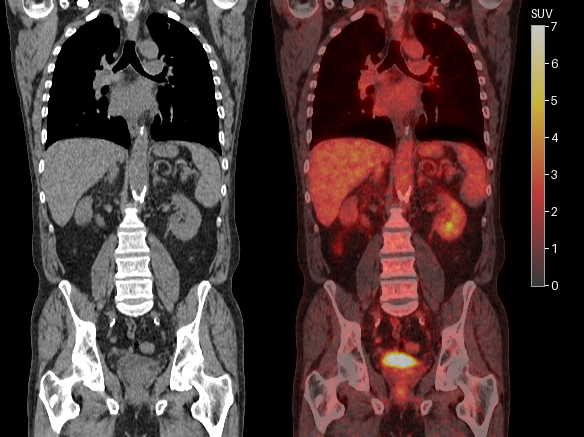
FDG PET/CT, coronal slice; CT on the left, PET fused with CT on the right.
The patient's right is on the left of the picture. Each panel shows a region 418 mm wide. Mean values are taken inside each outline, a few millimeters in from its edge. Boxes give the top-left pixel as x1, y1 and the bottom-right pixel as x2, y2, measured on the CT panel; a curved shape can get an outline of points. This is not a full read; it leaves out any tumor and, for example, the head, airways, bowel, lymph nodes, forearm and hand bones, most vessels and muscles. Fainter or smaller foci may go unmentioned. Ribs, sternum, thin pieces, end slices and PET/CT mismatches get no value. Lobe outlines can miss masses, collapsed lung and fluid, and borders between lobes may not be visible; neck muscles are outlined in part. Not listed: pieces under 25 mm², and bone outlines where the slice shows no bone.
The plane lies in the middle of the trunk.
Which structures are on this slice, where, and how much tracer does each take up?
Anatomy and uptake:
Left adrenal: x1=152 y1=169 x2=163 y2=185
Right adrenal: x1=104 y1=173 x2=113 y2=183
Bladder: x1=119 y1=354 x2=153 y2=368; peak above the display maximum of SUV 7
Left kidney: x1=170 y1=193 x2=201 y2=239; mean SUV 3.1
Right kidney: x1=74 y1=195 x2=92 y2=226
Liver: x1=43 y1=139 x2=122 y2=224; mean SUV 2.8
Lower lobe of the left lung: x1=151 y1=99 x2=220 y2=153; mean SUV 0.4
Lower lobe of the right lung: x1=46 y1=99 x2=129 y2=147; mean SUV 0.5
Middle lobe of the right lung: x1=48 y1=81 x2=94 y2=113; mean SUV 0.5
Upper lobe of the left lung: x1=146 y1=15 x2=215 y2=108; mean SUV 0.7
Upper lobe of the right lung: x1=52 y1=15 x2=118 y2=83; mean SUV 0.6
Pancreas: x1=181 y1=171 x2=187 y2=179
Spleen: x1=174 y1=141 x2=220 y2=207; mean SUV 2.2
Stomach with its contents: x1=154 y1=143 x2=177 y2=157; mean SUV 2.7
Left atrium: x1=111 y1=84 x2=146 y2=115; mean SUV 2.2
Aorta: x1=128 y1=126 x2=148 y2=194 and x1=139 y1=41 x2=157 y2=59; mean SUV 2.5
IVC: x1=108 y1=152 x2=117 y2=173
Portal or splenic vein: x1=184 y1=167 x2=194 y2=173
Pulmonary artery: x1=146 y1=62 x2=161 y2=74 and x1=97 y1=75 x2=119 y2=85; mean SUV 2.2
Left gluteus medius: x1=205 y1=289 x2=234 y2=370; mean SUV 0.8
Right gluteus medius: x1=37 y1=289 x2=63 y2=374; mean SUV 0.7
Left gluteus minimus: x1=197 y1=321 x2=218 y2=372; mean SUV 0.9
Right gluteus minimus: outline 66,315 69,315 75,326 74,346 69,361 63,367 50,370 64,348; mean SUV 0.8
Left psoas muscle: x1=149 y1=234 x2=177 y2=303; mean SUV 0.7
Left iliopsoas muscle: x1=177 y1=293 x2=195 y2=323; mean SUV 0.8
Right psoas muscle: x1=92 y1=234 x2=114 y2=299; mean SUV 0.7
Right iliopsoas muscle: x1=71 y1=287 x2=94 y2=320; mean SUV 0.7
Left iliac bone and acetabulum: outline 204,279 209,286 204,296 196,332 202,356 201,365 186,368 184,374 192,383 188,389 175,391 171,389 170,381 177,346 176,332 178,328 193,320 198,305 197,287; mean SUV 1.1
Left ischiopubic ramus and ischium: x1=156 y1=399 x2=166 y2=413; mean SUV 1.1
Right iliac bone and acetabulum: outline 62,279 66,279 70,285 73,307 79,316 85,321 91,321 94,324 94,346 96,347 102,373 103,393 90,389 81,378 83,369 75,367 73,363 72,354 76,344 76,324 64,293 59,286; mean SUV 1.1
Right ischiopubic ramus and ischium: x1=105 y1=398 x2=117 y2=413; mean SUV 1.2
Sacrum: x1=116 y1=300 x2=152 y2=316; mean SUV 1.7
Left clavicle: x1=176 y1=0 x2=184 y2=3
Right clavicle: x1=77 y1=0 x2=87 y2=7
Left femur: x1=182 y1=360 x2=232 y2=436; mean SUV 0.8
Right femur: x1=39 y1=360 x2=89 y2=432; mean SUV 0.8
Left humerus: x1=213 y1=0 x2=236 y2=8; mean SUV 0.4
Right humerus: x1=22 y1=0 x2=52 y2=18; mean SUV 0.4
Right scapula: x1=60 y1=0 x2=67 y2=7
Vertebrae (parts of 7 levels): x1=121 y1=0 x2=138 y2=3 and x1=123 y1=4 x2=138 y2=16 and x1=127 y1=19 x2=132 y2=22 and x1=119 y1=208 x2=143 y2=226 and x1=115 y1=233 x2=148 y2=252 and x1=115 y1=257 x2=150 y2=277 and x1=115 y1=279 x2=152 y2=299; mean SUV 2.2
Right ribs: x1=86 y1=9 x2=97 y2=20 and x1=65 y1=28 x2=75 y2=35 and x1=53 y1=47 x2=60 y2=53 and x1=48 y1=64 x2=53 y2=72 and x1=45 y1=81 x2=50 y2=87 and x1=43 y1=94 x2=49 y2=100 and x1=42 y1=107 x2=47 y2=115 and x1=42 y1=129 x2=45 y2=142 and x1=39 y1=159 x2=42 y2=172 and x1=40 y1=191 x2=44 y2=202 and x1=50 y1=223 x2=52 y2=230
Left ribs: x1=168 y1=11 x2=178 y2=20 and x1=189 y1=28 x2=198 y2=35 and x1=203 y1=43 x2=209 y2=52 and x1=209 y1=60 x2=216 y2=68 and x1=213 y1=77 x2=218 y2=83 and x1=215 y1=92 x2=220 y2=98 and x1=217 y1=107 x2=223 y2=117 and x1=219 y1=131 x2=222 y2=143 and x1=222 y1=158 x2=226 y2=168 and x1=221 y1=184 x2=225 y2=194 and x1=217 y1=218 x2=220 y2=224
Increased uptake in or close to the left kidney lies at x1=181 y1=221 x2=186 y2=230; SUV up to 5.0 here.